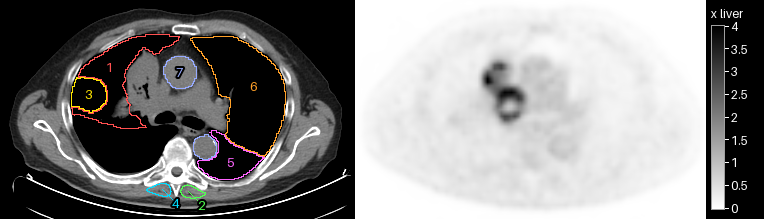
18F-FDG PET/CT, axial slice; CT on the left, PET in inverted gray scale on the right.
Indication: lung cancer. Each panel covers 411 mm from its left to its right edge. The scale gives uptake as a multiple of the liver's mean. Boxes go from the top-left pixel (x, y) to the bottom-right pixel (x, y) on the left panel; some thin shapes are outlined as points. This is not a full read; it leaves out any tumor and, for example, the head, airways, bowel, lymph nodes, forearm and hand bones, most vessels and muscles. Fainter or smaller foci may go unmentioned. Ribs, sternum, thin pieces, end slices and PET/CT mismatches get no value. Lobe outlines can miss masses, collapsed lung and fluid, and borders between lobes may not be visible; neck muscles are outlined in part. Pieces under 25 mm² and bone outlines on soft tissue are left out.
Chest.
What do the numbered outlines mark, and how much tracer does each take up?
1: right upper lobe, mean uptake 0.3 times the liver's
2: left deep back muscles
3: right middle lobe
4: right deep back muscles
5: left lower lobe, mean uptake 0.4 times the liver's
6: left upper lobe, mean uptake 0.2 times the liver's
7: aorta, mean uptake 0.8 times the liver's
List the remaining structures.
Right lower lobe: (74, 115) to (176, 172); mean uptake 0.4 times the liver's
Pulmonary artery: outline (201, 80) (207, 82) (209, 98) (225, 121) (223, 129) (212, 125) (192, 107) (156, 106) (170, 96) (190, 90); mean uptake 0.8 times the liver's
Left scapula: outline (312, 127) (316, 127) (319, 133) (303, 138) (297, 144) (289, 161) (274, 172) (259, 179) (266, 172) (272, 171) (281, 165) (292, 153) (296, 141)
Right scapula: outline (39, 120) (44, 121) (51, 128) (61, 150) (67, 156) (81, 162) (94, 178) (78, 162) (67, 158) (61, 153) (54, 136) (50, 132) (34, 125)
Sternum: (172, 24) to (197, 34)
Vertebrae (parts of two levels): (164, 138) to (190, 159) and outline (186, 159) (187, 171) (201, 181) (205, 188) (186, 181) (166, 179) (149, 186) (145, 184) (147, 180) (161, 173) (169, 161) (181, 163) and (171, 182) to (179, 193)
Right ribs: (101, 36) to (124, 50) and (68, 64) to (79, 83) and (62, 104) to (72, 129) and outline (84, 157) (103, 171) (119, 176) (144, 172) (161, 158) (164, 166) (143, 182) (110, 182) (98, 175)
Left ribs: (252, 42) to (261, 50) and (281, 69) to (290, 84) and (285, 101) to (293, 119) and outline (280, 143) (269, 164) (245, 184) (213, 186) (195, 176) (189, 169) (193, 160) (202, 173) (223, 184) (244, 181) (254, 173) (272, 148)
An area of increased uptake lies in the chest, right of the midline, next to the right upper lobe and the pulmonary artery, covering (126, 60) to (169, 124); peak above 4 times the liver's mean, the top of the scale.